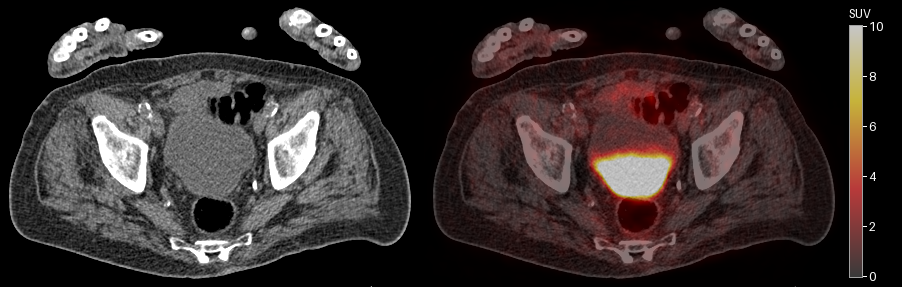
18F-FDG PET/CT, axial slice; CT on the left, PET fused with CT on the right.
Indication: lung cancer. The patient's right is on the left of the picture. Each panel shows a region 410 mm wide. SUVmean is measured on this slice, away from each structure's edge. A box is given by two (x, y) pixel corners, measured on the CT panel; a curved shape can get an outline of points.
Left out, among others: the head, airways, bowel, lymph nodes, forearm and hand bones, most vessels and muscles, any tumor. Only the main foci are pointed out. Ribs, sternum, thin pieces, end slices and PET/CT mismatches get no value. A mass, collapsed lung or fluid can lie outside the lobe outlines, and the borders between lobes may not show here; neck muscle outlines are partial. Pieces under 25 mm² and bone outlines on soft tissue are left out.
The slice passes through the pelvis.
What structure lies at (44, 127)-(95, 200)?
Right gluteus medius, mean SUV 0.4.
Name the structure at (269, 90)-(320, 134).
Left iliopsoas muscle, mean SUV 0.8.
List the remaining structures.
Right gluteus maximus: outline (53, 193) (104, 208) (145, 225) (160, 235) (168, 247) (165, 252) (153, 252) (140, 244) (113, 240) (72, 223) (53, 206) (50, 201); mean SUV 0.6
Sacrum: outline (246, 233) (251, 235) (248, 244) (233, 246) (226, 260) (219, 257) (220, 251) (206, 252) (208, 261) (205, 263) (201, 263) (189, 249) (175, 249) (170, 241) (177, 238) (187, 245) (194, 245) (196, 241) (235, 242); mean SUV 0.8
Right external iliac artery: (138, 102)-(151, 117)
Right gluteus minimus: outline (75, 118) (83, 121) (89, 146) (114, 179) (115, 186) (99, 180) (79, 157) (70, 130); mean SUV 0.5
Left external iliac vein: (253, 113)-(266, 132)
Left gluteus medius: (299, 115)-(368, 203); mean SUV 0.5
Bladder: (164, 114)-(253, 185); peak above the display maximum of SUV 10
Right external iliac vein: (150, 115)-(163, 137)
Left gluteus minimus: outline (329, 111) (338, 118) (337, 140) (322, 172) (306, 181) (304, 176) (318, 154); mean SUV 0.6
Right iliopsoas muscle: (87, 95)-(145, 137); mean SUV 0.8
Left external iliac artery: (264, 101)-(278, 115)
Left gluteus maximus: outline (358, 196) (371, 198) (371, 214) (366, 217) (318, 224) (272, 246) (256, 246) (262, 235) (298, 213) (338, 199); mean SUV 0.5
Right iliac bone: (92, 116)-(148, 192); mean SUV 0.7
Left iliac bone: (269, 111)-(318, 189); mean SUV 0.8
On PET there is increased uptake at (168, 150)-(249, 200), in or next to the bladder (peak above the display maximum of SUV 10).